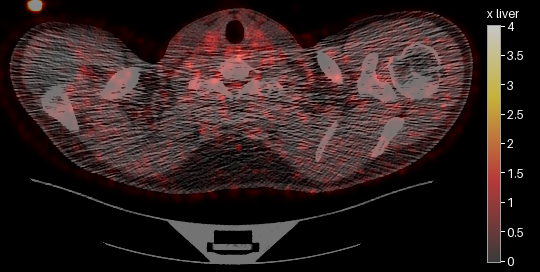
FDG PET/CT, transverse slice; PET fused with CT.
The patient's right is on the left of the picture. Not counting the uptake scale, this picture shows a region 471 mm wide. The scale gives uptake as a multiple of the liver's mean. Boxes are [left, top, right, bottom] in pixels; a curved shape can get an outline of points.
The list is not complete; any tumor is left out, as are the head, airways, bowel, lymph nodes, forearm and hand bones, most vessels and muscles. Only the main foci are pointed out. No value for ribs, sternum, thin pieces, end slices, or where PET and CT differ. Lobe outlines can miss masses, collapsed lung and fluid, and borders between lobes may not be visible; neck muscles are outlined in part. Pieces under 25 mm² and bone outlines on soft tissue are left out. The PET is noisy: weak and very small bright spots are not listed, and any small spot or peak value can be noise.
The slice passes through the thoracic inlet.
On this slice:
Left deep back muscles: [240, 97, 270, 131]; mean uptake 0.4 times the liver's
Right deep back muscles: [197, 95, 227, 130]; mean uptake 0.3 times the liver's
Left clavicle: [317, 51, 343, 83]; mean uptake 0.3 times the liver's
Right clavicle: [79, 67, 139, 98]; mean uptake 0.4 times the liver's
Left humerus: [387, 43, 440, 98]; mean uptake 0.2 times the liver's
Right humerus: [47, 57, 66, 75]
Left scapula: [357, 53, 399, 102] and [372, 117, 405, 155] and [319, 138, 327, 152]; mean uptake 0.3 times the liver's
Right scapula: [42, 62, 77, 129]; mean uptake 0.2 times the liver's
Vertebrae (parts of two levels): [215, 58, 253, 79] and [195, 78, 222, 94] and [246, 80, 273, 96] and [212, 84, 236, 102] and [235, 86, 253, 99]; mean uptake 0.5 times the liver's
Right rib: [189, 79, 197, 88]
Left rib: [270, 80, 283, 90]
Focal uptake beside the right arm, where the CT shows air, at [27, 0, 43, 11]: peak above 4 times the liver's mean, the top of the scale. Uptake in or beside an arm can be tracer in a vein, in tubing or on the skin.